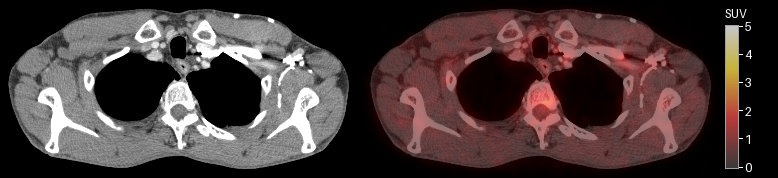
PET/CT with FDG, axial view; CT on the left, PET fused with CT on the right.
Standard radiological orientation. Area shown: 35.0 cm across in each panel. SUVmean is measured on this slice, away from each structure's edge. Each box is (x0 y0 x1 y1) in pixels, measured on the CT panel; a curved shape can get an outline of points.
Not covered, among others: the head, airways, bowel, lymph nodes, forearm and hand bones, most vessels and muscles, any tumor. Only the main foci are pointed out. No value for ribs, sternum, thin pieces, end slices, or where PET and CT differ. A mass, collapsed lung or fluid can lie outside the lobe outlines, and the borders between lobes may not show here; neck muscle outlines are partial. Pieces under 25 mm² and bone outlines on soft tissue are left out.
Chest.
| Structure | Location | Uptake |
|---|---|---|
| upper lobe of the left lung | (187 53 260 126) | mean SUV 0.2 |
| upper lobe of the right lung | (96 53 178 119) | mean SUV 0.2 |
| right lobe of the thyroid | (167 30 171 39) | - |
| left paraspinal muscles | (185 129 209 148) | mean SUV 0.4 |
| right paraspinal muscles | (147 126 175 146) | mean SUV 0.4 |
| left clavicle | (194 21 216 44) | mean SUV 0.8 |
| right clavicle | (135 21 159 41) | mean SUV 0.8 |
| left scapula | outline 302,88 311,89 318,97 318,102 306,112 314,142 314,148 308,152 302,151 302,135 294,126 273,134 281,123 281,113 288,115 292,112 | mean SUV 0.9 |
| right scapula | outline 48,87 57,91 67,117 91,133 67,126 63,128 58,135 56,152 46,149 52,110 38,100 39,94 | mean SUV 0.9 |
| vertebrae (parts of two levels) | (165 83 193 111) and (185 115 196 119) and outline 162,117 167,117 168,118 172,118 172,119 174,121 176,121 177,123 180,123 181,121 183,121 185,119 185,118 186,118 187,120 195,120 196,118 196,119 194,120 193,122 188,123 187,125 185,125 183,127 183,131 181,132 181,143 183,144 183,145 181,146 181,148 179,148 179,140 177,139 176,134 174,133 174,130 173,129 173,127 170,125 168,125 168,124 166,122 165,122 165,121 163,119 162,119 and (197 124 209 136) | mean SUV 1.8 |
| right ribs | (104 47 129 63) and (84 70 93 89) and (97 112 120 129) | - |
| left ribs | (224 49 247 63) and (262 77 270 92) and (251 112 264 126) and (200 117 233 139) | - |